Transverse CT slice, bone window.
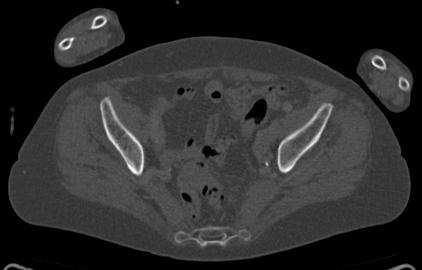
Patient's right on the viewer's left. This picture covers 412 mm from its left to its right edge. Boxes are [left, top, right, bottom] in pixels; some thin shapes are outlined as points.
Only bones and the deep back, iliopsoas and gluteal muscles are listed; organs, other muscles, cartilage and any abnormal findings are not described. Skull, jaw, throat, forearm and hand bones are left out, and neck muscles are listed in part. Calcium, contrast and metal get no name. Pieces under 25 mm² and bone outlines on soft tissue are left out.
The slice passes through the pelvis.
On this slice:
- Left ilium: [277, 102, 332, 172]
- Right ilium: [100, 96, 144, 175]
- Sacrum: [174, 227, 250, 246]
- Left gluteus maximus: outline 353,170 358,172 358,183 349,194 302,206 269,229 257,229 260,218 285,193
- Right gluteus maximus: outline 60,161 93,170 144,199 170,227 172,237 164,237 130,212 82,197 68,189 60,174
- Left gluteus medius: [293, 113, 367, 183]
- Right gluteus medius: [59, 104, 115, 171]
- Left gluteus minimus: outline 341,109 347,110 349,117 329,145 307,160 302,160 330,125 333,113
- Right gluteus minimus: outline 88,99 95,102 99,125 121,156 122,165 91,134 83,112 83,104
- Left iliopsoas: outline 321,90 330,90 333,97 324,101 292,131 277,134 280,118 303,106 310,96
- Right iliopsoas: outline 102,86 112,87 147,116 149,132 143,140 123,123 113,102 99,91